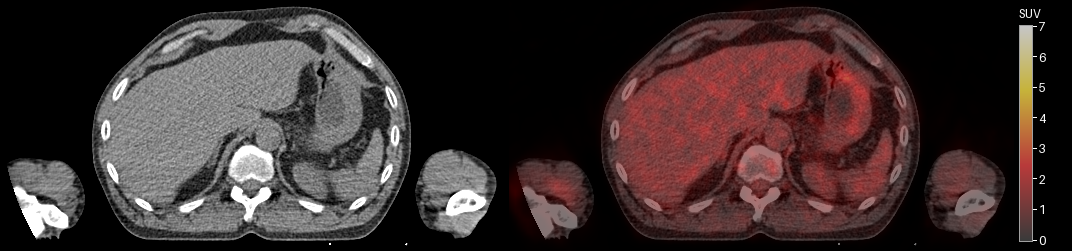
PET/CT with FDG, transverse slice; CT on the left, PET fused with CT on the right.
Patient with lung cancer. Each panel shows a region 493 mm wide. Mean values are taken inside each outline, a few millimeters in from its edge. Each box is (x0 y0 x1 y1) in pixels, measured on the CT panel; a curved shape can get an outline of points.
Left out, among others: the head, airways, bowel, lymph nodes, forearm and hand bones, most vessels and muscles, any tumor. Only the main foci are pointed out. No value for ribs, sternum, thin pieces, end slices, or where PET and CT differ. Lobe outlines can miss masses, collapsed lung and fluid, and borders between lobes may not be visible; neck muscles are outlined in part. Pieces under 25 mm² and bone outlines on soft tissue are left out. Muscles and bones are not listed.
Abdominal level.
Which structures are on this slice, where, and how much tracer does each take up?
On this slice:
- Right adrenal gland: (208 141 222 166)
- Left kidney: (292 162 327 198); SUVmean about 1.3, similar to the liver
- Liver: (111 41 320 201); SUVmean about 1.5
- Spleen: (329 130 384 198); SUVmean about 1.4, similar to the liver
- Stomach: (309 56 362 149); SUVmean about 1.5, similar to the liver
- Aorta: (255 125 280 149); SUVmean about 1.4, similar to the liver
- Inferior vena cava: (224 122 237 133)